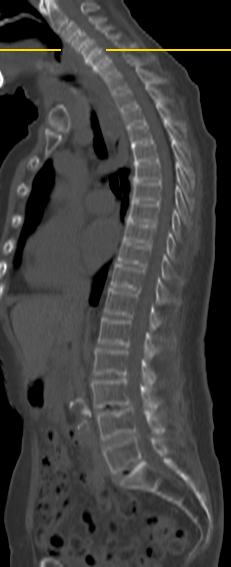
Sagittal CT along the spine; the yellow line, broken over the vertebra, marks the level of the next picture.
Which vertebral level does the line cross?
Level: C5.
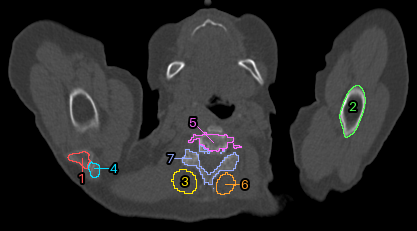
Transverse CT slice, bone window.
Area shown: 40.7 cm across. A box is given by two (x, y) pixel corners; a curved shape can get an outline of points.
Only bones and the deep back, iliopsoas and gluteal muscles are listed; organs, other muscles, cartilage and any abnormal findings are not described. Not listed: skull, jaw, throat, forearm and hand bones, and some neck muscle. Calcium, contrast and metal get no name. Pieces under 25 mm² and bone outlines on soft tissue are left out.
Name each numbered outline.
1: right scapula
2: left humerus
3: right deep back muscles (part)
4: right clavicle
5: C5 vertebra
6: left deep back muscles (part)
7: C6 vertebra
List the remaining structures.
Part of C4: (208, 125)-(221, 131)
Right humerus: (69, 86)-(99, 133)